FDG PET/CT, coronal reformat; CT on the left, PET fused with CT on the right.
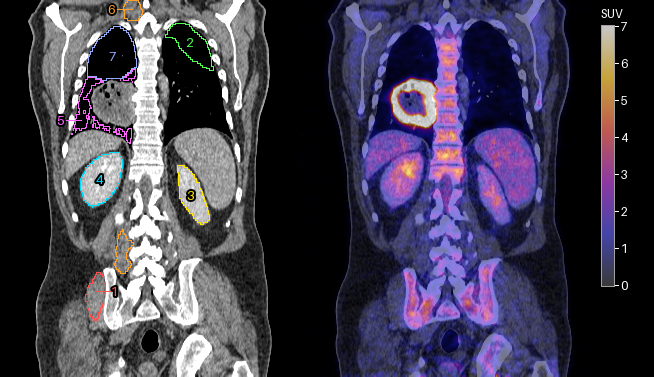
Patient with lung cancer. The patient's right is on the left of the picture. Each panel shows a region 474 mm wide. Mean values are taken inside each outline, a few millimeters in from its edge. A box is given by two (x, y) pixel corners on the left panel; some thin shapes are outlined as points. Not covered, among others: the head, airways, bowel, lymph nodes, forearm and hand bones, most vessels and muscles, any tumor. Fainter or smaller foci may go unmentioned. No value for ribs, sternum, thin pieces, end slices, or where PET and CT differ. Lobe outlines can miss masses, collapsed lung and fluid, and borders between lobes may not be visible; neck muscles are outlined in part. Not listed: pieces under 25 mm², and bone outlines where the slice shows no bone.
The plane lies in the back part of the trunk.
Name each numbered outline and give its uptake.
1: right gluteus medius, SUVmean 0.7
2: left upper lobe, SUVmean 0.5
3: left kidney, SUVmean 2.5
4: right kidney, SUVmean 3.0
5: right lower lobe, SUVmean 0.6
6: right deep back muscles, SUVmean 0.7
7: right upper lobe, SUVmean 0.6
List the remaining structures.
Liver: (65, 129)-(120, 177); SUVmean 2.2
Left lower lobe: (162, 38)-(230, 142); SUVmean 0.6
Spleen: (174, 128)-(235, 209); SUVmean 2.3
Aorta: (158, 75)-(168, 104)
Left deep back muscles: (151, 0)-(166, 18) and (159, 242)-(171, 256); SUVmean 0.9
Right gluteus maximus: (59, 300)-(98, 376); SUVmean 0.6
Left gluteus medius: (193, 266)-(251, 357); SUVmean 0.6
Left gluteus minimus: (209, 336)-(228, 357)
Left hip bone: (176, 334)-(210, 376) and (178, 259)-(199, 323); SUVmean 2.1
Right hip bone: (103, 268)-(118, 329) and (118, 358)-(123, 367) and (109, 373)-(118, 376); SUVmean 2.9
Sacrum: (117, 287)-(158, 325) and (153, 281)-(179, 322); SUVmean 2.7
Left femur: (229, 360)-(252, 376); SUVmean 0.5
Left scapula: outline (233, 0) (244, 0) (244, 1) (243, 1) (242, 3) (240, 4) (239, 7) (237, 9) (235, 13) (235, 16) (234, 16) (232, 20) (230, 21) (230, 23) (229, 24) (230, 26) (230, 29) (231, 30) (231, 33) (232, 34) (232, 37) (233, 38) (233, 42) (234, 43) (234, 50) (235, 51) (235, 70) (236, 71) (236, 74) (239, 79) (239, 83) (240, 84) (240, 95) (241, 96) (240, 98) (240, 102) (241, 104) (238, 110) (236, 110) (236, 109) (234, 108) (234, 105) (236, 102) (236, 98) (237, 97) (237, 94) (239, 91) (239, 81) (237, 80) (234, 74) (234, 66) (233, 65) (233, 62) (234, 61) (234, 53) (233, 52) (233, 43) (231, 40) (231, 36) (229, 33) (229, 30) (227, 29) (224, 23) (221, 22) (220, 20) (218, 20) (216, 16) (216, 13) (225, 13) (227, 9) (228, 9) (230, 7) (231, 4) (233, 3); SUVmean 1.1
Right scapula: outline (51, 4) (56, 4) (59, 18) (67, 30) (72, 30) (77, 24) (80, 24) (79, 29) (67, 39) (66, 50) (62, 58) (63, 110) (60, 113) (61, 62) (66, 36) (65, 32) (57, 27) (52, 22) (51, 17) (46, 14) (46, 8); SUVmean 0.9
Vertebrae (parts of 17 levels): (143, 0)-(147, 8) and (138, 13)-(155, 23) and (150, 23)-(160, 33) and (133, 24)-(144, 33) and (137, 39)-(158, 55) and (137, 54)-(158, 68) and (136, 69)-(156, 82) and (135, 84)-(156, 95) and (133, 98)-(158, 110) and (134, 113)-(161, 127) and (133, 128)-(160, 143) and (131, 146)-(161, 164) and (129, 165)-(163, 183) and (132, 189)-(141, 215) and (149, 189)-(160, 215) and (153, 206)-(167, 218) and (129, 208)-(135, 218) and (115, 214)-(122, 222) and (134, 216)-(155, 237) and (129, 227)-(133, 237) and (155, 227)-(160, 237) and (167, 233)-(172, 241) and (132, 238)-(156, 256) and (157, 248)-(161, 260) and (129, 251)-(132, 258) and (133, 257)-(161, 275) and (161, 266)-(164, 277) and (131, 276)-(144, 288) and (148, 276)-(160, 286); SUVmean 3.1 outside the foci
Right ribs: (120, 23)-(130, 29) and (87, 34)-(98, 46) and (135, 38)-(138, 46) and (80, 54)-(86, 63) and (78, 68)-(84, 76) and (74, 81)-(81, 89) and (73, 96)-(77, 108) and (69, 114)-(72, 128) and (62, 143)-(66, 157) and (62, 180)-(66, 194) and (73, 212)-(76, 220)
Left ribs: (163, 21)-(171, 29) and (190, 21)-(206, 33) and (157, 38)-(160, 46) and (209, 39)-(216, 50) and (212, 54)-(218, 65) and (218, 71)-(225, 82) and (222, 88)-(227, 102) and (226, 113)-(231, 128) and (235, 143)-(239, 160) and (237, 188)-(241, 200) and (226, 221)-(228, 226)
On PET there is increased uptake at (99, 161)-(115, 177), in or next to the right kidney (peak SUV 6.0 in this picture).
Increased uptake in the chest, right of the midline, next to the right lower lobe and the right upper lobe covers (88, 77)-(138, 128) (peak above SUV 7, the top of the scale). Focal uptake in the spine, at (137, 150)-(158, 158): peak SUV 5.8 in this picture. A focus of increased uptake lies in the spine, at (151, 169)-(161, 175); peak SUV 5.0 in this picture. Focal uptake in the spine, at (135, 173)-(139, 175): peak SUV 4.4 in this picture.